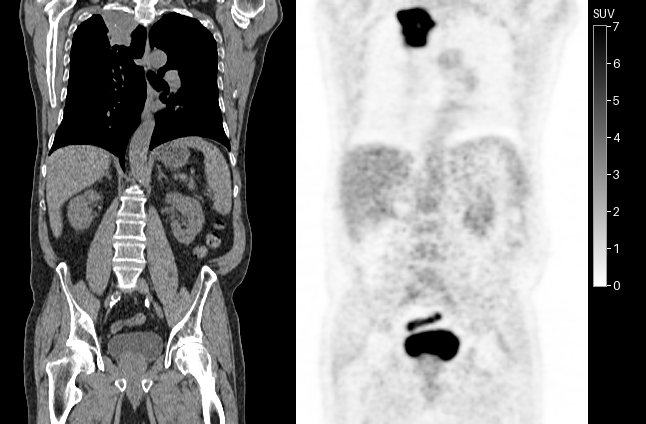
FDG PET/CT, coronal view; CT on the left, PET in inverted gray scale on the right.
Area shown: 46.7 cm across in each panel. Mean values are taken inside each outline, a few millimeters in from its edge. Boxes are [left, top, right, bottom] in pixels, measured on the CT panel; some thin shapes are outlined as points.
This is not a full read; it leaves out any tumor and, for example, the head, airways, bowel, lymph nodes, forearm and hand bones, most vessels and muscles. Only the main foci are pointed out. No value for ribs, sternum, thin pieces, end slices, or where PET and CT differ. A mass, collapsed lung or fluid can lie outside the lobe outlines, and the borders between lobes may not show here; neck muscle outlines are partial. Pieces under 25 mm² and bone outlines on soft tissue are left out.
The plane lies in the middle of the trunk.
Outlined structures:
Left adrenal: [157, 165, 165, 179]
Right adrenal: [100, 169, 110, 179]
Bladder: [107, 332, 161, 361]; peak above the display maximum of SUV 7
Left kidney: [165, 193, 203, 243]; mean SUV 1.9
Right kidney: [67, 189, 101, 230]; mean SUV 2.0
Liver: [45, 146, 108, 235]; mean SUV 2.4
Lower lobe of the left lung: [149, 88, 228, 149] and [158, 66, 172, 76]; mean SUV 0.4
Lower lobe of the right lung: [49, 66, 145, 168]; mean SUV 0.4
Upper lobe of the left lung: [149, 13, 217, 102] and [171, 94, 176, 97]; mean SUV 0.4
Upper lobe of the right lung: [66, 15, 145, 97]; mean SUV 0.4
Spleen: outline 184,137 199,137 215,146 225,159 230,182 230,207 228,213 223,215 212,207 213,193 208,187 202,152 195,147 188,147 187,145 185,147 170,145 172,141 183,139; mean SUV 1.7
Stomach with its contents: [156, 144, 188, 168]; mean SUV 1.4
Aorta: [129, 118, 154, 181] and [149, 51, 165, 67]; mean SUV 1.6
Left iliac vein: outline 138,278 143,278 146,281 152,299 161,308 162,316 158,316 155,312 151,298 137,290; mean SUV 2.0
Right iliac vein: [107, 296, 109, 301]
Portal or splenic vein: [188, 178, 193, 187]
Pulmonary artery: [165, 71, 181, 89]; mean SUV 1.7
Left gluteus medius: [208, 283, 228, 352]; mean SUV 0.9
Right gluteus medius: [35, 274, 59, 361]; mean SUV 0.8
Left gluteus minimus: [201, 302, 218, 354]; mean SUV 0.7
Right gluteus minimus: outline 60,295 64,296 70,311 70,325 68,326 67,337 61,348 53,355 49,355 60,333 60,325 62,324; mean SUV 0.7
Left iliopsoas muscle: outline 151,206 159,220 162,234 172,257 175,268 176,292 179,293 182,287 189,289 196,276 198,276 199,280 197,294 192,303 178,320 172,324 165,314 163,302 149,275 147,250 149,238 146,225; mean SUV 1.0
Right iliopsoas muscle: outline 113,201 115,201 115,209 108,275 101,290 97,293 96,309 93,314 90,314 72,294 68,278 73,283 83,281 87,285 90,284 87,265 91,244 105,210; mean SUV 0.9
Left iliac bone and acetabulum: outline 204,265 214,272 215,279 211,281 207,289 200,311 198,325 201,332 200,344 188,344 176,354 174,352 170,356 169,365 165,367 166,347 168,346 170,332 191,307 194,298 198,294 201,268; mean SUV 0.9
Left pubis: [142, 379, 151, 391]; mean SUV 1.3
Right iliac bone and acetabulum: outline 60,263 64,263 66,268 65,279 68,290 89,315 103,370 98,369 93,355 90,357 79,348 69,348 66,342 71,331 71,310 69,309 67,296 62,288 62,281 55,269; mean SUV 0.8
Right ischiopubic ramus: [115, 379, 125, 391]; mean SUV 0.9
Right acetabulum: [90, 362, 93, 370]
Left femur: [175, 341, 224, 423]; mean SUV 0.6
Right femur: [46, 345, 92, 423]; mean SUV 0.6
Left humerus: [233, 0, 264, 18]; mean SUV 0.6
Right humerus: [37, 0, 44, 1]
Left scapula: [231, 6, 248, 27] and [217, 0, 223, 3]; mean SUV 0.7
Right scapula: outline 49,0 75,0 72,7 62,13 56,24 53,75 54,106 52,106 49,98 46,76 46,45 49,19 45,6; mean SUV 0.9
Vertebrae (parts of 7 levels): [135, 0, 157, 7] and [134, 8, 153, 22] and [125, 186, 142, 192] and [118, 197, 145, 217] and [113, 220, 145, 239] and [112, 242, 144, 262] and [113, 266, 141, 286]; mean SUV 2.0
Right ribs: [104, 2, 127, 10] and [79, 13, 90, 20] and [68, 24, 75, 33] and [65, 39, 71, 50] and [64, 54, 68, 65] and [63, 69, 68, 80] and [60, 88, 66, 98] and [57, 109, 62, 123] and [48, 133, 53, 149] and [41, 165, 44, 175] and [40, 201, 44, 207]
Left ribs: [172, 9, 191, 16] and [156, 11, 161, 14] and [200, 21, 211, 27] and [213, 34, 221, 42] and [217, 49, 223, 57] and [218, 62, 223, 72] and [217, 77, 222, 89] and [218, 98, 223, 112] and [223, 122, 228, 136] and [229, 154, 234, 164] and [234, 186, 237, 196]
An area of increased uptake lies in the right lung field, in or next to the upper lobe of the right lung, covering [99, 8, 139, 48]; peak above the display maximum of SUV 7.
There is also increased uptake at [110, 313, 144, 331] (peak above the display maximum of SUV 7).